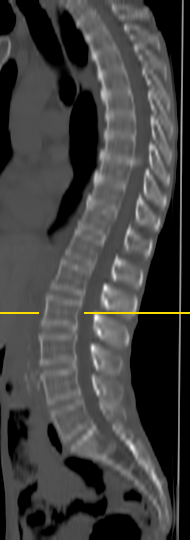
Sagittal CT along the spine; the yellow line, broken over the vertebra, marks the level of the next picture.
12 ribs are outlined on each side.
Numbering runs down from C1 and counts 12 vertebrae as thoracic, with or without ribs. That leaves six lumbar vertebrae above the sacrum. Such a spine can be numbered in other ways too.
The line crosses the L3 vertebral body.
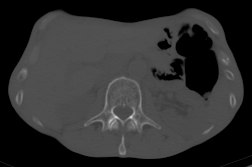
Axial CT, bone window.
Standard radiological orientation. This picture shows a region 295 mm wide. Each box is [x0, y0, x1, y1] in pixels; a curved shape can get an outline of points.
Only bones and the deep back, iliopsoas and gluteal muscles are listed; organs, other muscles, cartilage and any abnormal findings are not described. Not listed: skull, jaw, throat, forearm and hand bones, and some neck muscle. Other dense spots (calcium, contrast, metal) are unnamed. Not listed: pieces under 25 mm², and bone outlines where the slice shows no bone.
Part of L2: [119, 138, 125, 154] and [109, 120, 117, 128] and [128, 122, 134, 129]. L3 at outline 118,78 129,79 137,84 141,111 159,128 144,123 141,131 138,131 130,118 123,123 113,119 105,130 102,130 100,121 84,125 103,110 108,86. Left rib 12 at [204, 127, 211, 133]. Right rib 10 at [18, 73, 25, 79]. The right rib 11 is at [16, 91, 22, 104]. Right rib 12: [33, 118, 41, 125]. Left paraspinal muscles at [128, 128, 180, 157]. Right paraspinal muscles at [65, 127, 117, 155]. The left psoas muscle is at [145, 93, 157, 116]. Right psoas muscle at [93, 93, 100, 111].